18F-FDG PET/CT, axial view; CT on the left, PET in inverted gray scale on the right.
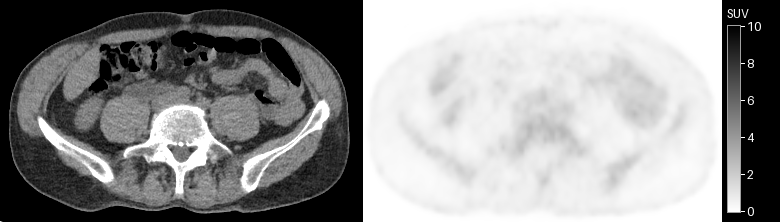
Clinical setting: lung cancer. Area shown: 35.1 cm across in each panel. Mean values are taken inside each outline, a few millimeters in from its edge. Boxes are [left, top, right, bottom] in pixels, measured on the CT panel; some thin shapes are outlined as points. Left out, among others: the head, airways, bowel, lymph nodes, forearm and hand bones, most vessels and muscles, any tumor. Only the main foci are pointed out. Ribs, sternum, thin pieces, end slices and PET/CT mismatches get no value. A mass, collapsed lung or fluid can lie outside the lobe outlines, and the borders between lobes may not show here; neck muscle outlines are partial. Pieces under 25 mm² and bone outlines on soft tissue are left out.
Level of the iliac crests.
[{"structure": "right kidney", "location": "[74, 98, 100, 130]"}, {"structure": "liver", "location": "[64, 48, 100, 99]", "uptake": "SUVmean 1.7"}, {"structure": "left common iliac artery", "location": "[196, 97, 209, 108]"}, {"structure": "right common iliac artery", "location": "[177, 86, 189, 97]"}, {"structure": "left common iliac vein", "location": "[176, 97, 189, 103]"}, {"structure": "right common iliac vein", "location": "[152, 94, 172, 109]"}, {"structure": "left deep back muscles", "location": "[187, 171, 237, 205]", "uptake": "SUVmean 0.6"}, {"structure": "right deep back muscles", "location": "[115, 166, 173, 202]", "uptake": "SUVmean 0.7"}, {"structure": "left gluteus medius", "location": "outline 314,132 320,136 314,153 287,176 264,185 262,181 268,168", "uptake": "SUVmean 0.6"}, {"structure": "right gluteus medius", "location": "[55, 151, 88, 176]"}, {"structure": "left psoas", "location": "[209, 97, 256, 138]", "uptake": "SUVmean 0.6"}, {"structure": "left iliopsoas", "location": "[254, 126, 299, 152]"}, {"structure": "right psoas", "location": "[100, 97, 148, 141]", "uptake": "SUVmean 0.6"}, {"structure": "right iliacus", "location": "[71, 139, 95, 151]"}, {"structure": "left ilium", "location": "outline 322,100 329,110 321,126 275,158 263,170 256,186 246,191 241,179 247,161 296,137", "uptake": "SUVmean 1.7"}, {"structure": "right ilium", "location": "outline 38,118 68,143 106,163 112,179 108,182 100,180 75,157 56,147 41,130", "uptake": "SUVmean 1.5"}, {"structure": "vertebra", "location": "outline 176,106 200,110 211,136 230,151 213,160 207,153 202,165 183,174 180,192 176,190 175,170 165,158 147,161 142,155 124,156 127,149 147,142 158,116", "uptake": "SUVmean 2.0"}]